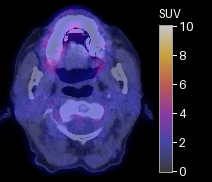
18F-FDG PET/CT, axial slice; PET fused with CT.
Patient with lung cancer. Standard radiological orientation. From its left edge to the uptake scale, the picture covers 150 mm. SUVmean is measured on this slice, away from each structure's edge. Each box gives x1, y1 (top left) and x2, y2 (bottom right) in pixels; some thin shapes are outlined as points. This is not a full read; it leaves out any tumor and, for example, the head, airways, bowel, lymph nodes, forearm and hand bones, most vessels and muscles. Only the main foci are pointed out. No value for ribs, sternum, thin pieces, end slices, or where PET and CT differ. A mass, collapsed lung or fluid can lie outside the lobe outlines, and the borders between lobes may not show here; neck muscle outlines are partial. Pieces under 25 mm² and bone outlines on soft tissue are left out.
Level of the upper cervical spine.
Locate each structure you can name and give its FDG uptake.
Cervical vertebrae (parts of two levels): x1=67 y1=101 x2=100 y2=117 and x1=59 y1=105 x2=70 y2=122 and x1=96 y1=107 x2=102 y2=118 and x1=43 y1=109 x2=51 y2=117 and x1=58 y1=125 x2=99 y2=143; SUVmean 2.0